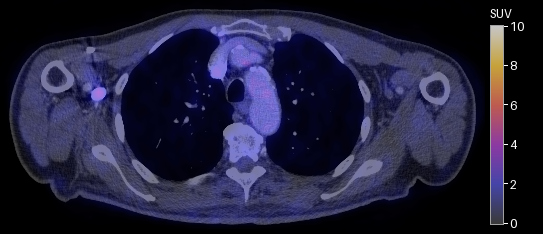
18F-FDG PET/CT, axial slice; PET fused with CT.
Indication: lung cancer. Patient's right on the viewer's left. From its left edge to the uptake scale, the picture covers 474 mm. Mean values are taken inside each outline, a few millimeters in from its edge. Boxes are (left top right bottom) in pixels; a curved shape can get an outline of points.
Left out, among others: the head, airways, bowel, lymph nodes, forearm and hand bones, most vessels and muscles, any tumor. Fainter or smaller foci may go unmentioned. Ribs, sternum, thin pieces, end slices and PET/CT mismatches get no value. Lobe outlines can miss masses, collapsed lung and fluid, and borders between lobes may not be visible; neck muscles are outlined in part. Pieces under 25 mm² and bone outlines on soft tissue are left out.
Thoracic level.
[{"structure": "left lower lobe", "location": "(267 119 360 174)", "uptake": "SUVmean 0.5"}, {"structure": "right lower lobe", "location": "(148 138 221 180)", "uptake": "SUVmean 0.3"}, {"structure": "left upper lobe", "location": "(273 35 363 124)", "uptake": "SUVmean 0.6"}, {"structure": "right upper lobe", "location": "(122 30 231 166)", "uptake": "SUVmean 0.5"}, {"structure": "aorta", "location": "(245 69 280 135)", "uptake": "SUVmean 2.2"}, {"structure": "left deep back muscles", "location": "(253 176 286 198)", "uptake": "SUVmean 1.0"}, {"structure": "right deep back muscles", "location": "(205 179 241 200)", "uptake": "SUVmean 1.1"}, {"structure": "left humerus", "location": "(420 72 449 104)", "uptake": "SUVmean 0.8"}, {"structure": "right humerus", "location": "(41 60 73 92)", "uptake": "SUVmean 0.8"}, {"structure": "left scapula", "location": "outline 370,159 380,161 380,166 374,173 354,179 333,196 328,198 321,196 341,189 360,166", "uptake": "SUVmean 0.8"}, {"structure": "right scapula", "location": "outline 100,144 109,150 128,183 138,192 151,195 153,199 147,200 134,192 112,164 94,155 92,148"}, {"structure": "sternum", "location": "(220 19 269 37)"}, {"structure": "vertebra", "location": "(224 128 260 161) and outline 258,167 264,169 264,172 252,182 245,200 244,189 234,178 228,177 227,170 247,175", "uptake": "SUVmean 1.6"}, {"structure": "right ribs", "location": "(150 33 172 52) and (116 73 127 92) and (116 113 123 140) and (131 159 157 181) and (190 174 213 184)"}, {"structure": "left ribs", "location": "(284 29 289 37) and (324 42 341 61) and (359 81 369 100) and (362 116 369 140) and (333 155 352 175)"}]